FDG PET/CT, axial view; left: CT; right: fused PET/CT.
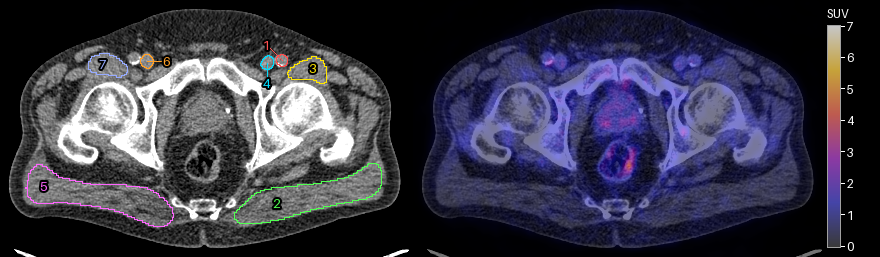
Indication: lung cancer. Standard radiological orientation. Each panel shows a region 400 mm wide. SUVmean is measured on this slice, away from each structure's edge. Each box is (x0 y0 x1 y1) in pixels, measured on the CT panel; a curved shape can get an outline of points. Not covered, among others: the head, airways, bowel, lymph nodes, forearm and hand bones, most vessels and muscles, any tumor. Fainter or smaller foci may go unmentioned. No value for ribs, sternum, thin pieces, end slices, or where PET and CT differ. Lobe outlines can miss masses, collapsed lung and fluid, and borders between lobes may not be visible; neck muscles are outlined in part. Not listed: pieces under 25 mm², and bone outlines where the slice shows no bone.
Pelvis.
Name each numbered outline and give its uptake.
1: left femoral artery
2: left gluteus maximus, SUVmean about 0.5
3: left iliopsoas, SUVmean about 0.8
4: left femoral vein
5: right gluteus maximus, SUVmean about 0.5
6: right femoral vein
7: right iliopsoas, SUVmean about 0.8
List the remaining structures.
Right femoral artery: (128 53 139 63)
Left hip bone: outline 214,58 230,61 253,80 275,87 264,107 264,115 268,123 300,136 298,145 250,169 248,164 256,149 254,109 259,95 253,89 242,95 218,80 208,79 207,67; SUVmean about 1.1
Right hip bone: outline 188,60 201,64 201,79 191,80 175,94 159,91 152,98 156,109 153,145 161,163 158,169 153,168 117,148 111,138 133,124 144,122 145,107 137,95 137,87 163,78 177,63; SUVmean about 1.3
Sacrum: (171 198 221 219) and (225 198 235 206); SUVmean about 0.8
Left femur: (271 82 352 161); SUVmean about 0.6
Right femur: (58 82 137 162); SUVmean about 0.6